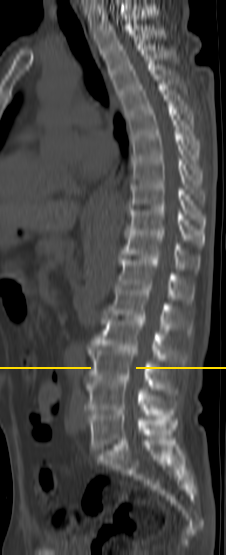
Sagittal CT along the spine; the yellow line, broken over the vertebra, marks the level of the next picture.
The line runs through the body of L3.
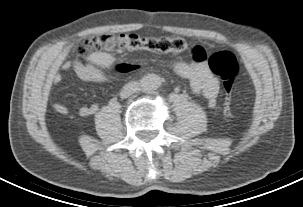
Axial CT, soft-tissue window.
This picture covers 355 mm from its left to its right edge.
Cross-sectional areas at the third lumbar vertebra:
Visceral fat: 134 cm²
Skeletal muscle: 178 cm², mean density 25 HU
Subcutaneous fat: 156 cm²